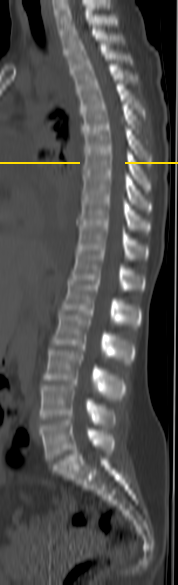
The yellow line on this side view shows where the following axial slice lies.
The slice is at T8.
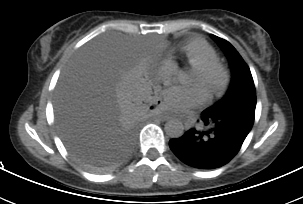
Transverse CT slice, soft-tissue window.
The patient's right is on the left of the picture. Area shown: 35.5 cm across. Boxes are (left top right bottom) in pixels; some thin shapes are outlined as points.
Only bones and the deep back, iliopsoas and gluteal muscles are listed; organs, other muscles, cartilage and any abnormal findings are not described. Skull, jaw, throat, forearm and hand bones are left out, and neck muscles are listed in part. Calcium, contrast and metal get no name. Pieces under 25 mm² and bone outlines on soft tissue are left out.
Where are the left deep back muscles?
At (159 167 187 183).
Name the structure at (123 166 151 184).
Right deep back muscles.
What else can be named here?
Part of T7: (153 175 156 181)
Right 7th rib: (55 138 66 158)
Right scapula: (26 124 53 153)
Right 6th rib: (47 104 52 124)
Right 5th rib: (49 71 58 90)
Right 8th rib: (84 173 112 181)
Right 4th rib: (75 27 103 48)
Sternum: (139 24 164 33)
Left 4th rib: (204 26 227 39)
Left 8th rib: (193 170 221 177)
Left 6th rib: (255 103 260 121)
Left 7th rib: (241 133 251 152)
Left scapula: (254 122 277 147)
Left 5th rib: (250 68 257 86)
T8 vertebra: (140 125 163 153) and (129 158 174 170)